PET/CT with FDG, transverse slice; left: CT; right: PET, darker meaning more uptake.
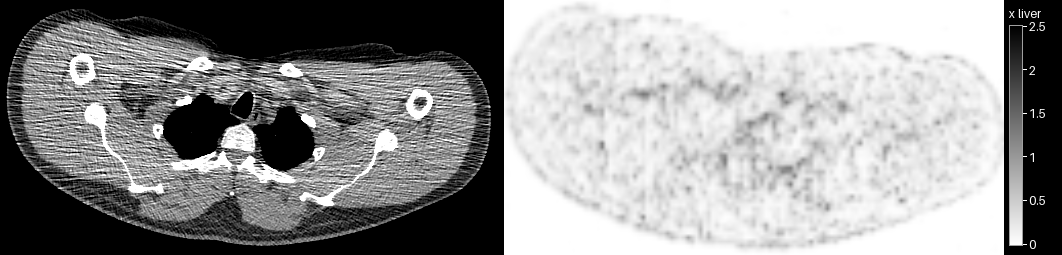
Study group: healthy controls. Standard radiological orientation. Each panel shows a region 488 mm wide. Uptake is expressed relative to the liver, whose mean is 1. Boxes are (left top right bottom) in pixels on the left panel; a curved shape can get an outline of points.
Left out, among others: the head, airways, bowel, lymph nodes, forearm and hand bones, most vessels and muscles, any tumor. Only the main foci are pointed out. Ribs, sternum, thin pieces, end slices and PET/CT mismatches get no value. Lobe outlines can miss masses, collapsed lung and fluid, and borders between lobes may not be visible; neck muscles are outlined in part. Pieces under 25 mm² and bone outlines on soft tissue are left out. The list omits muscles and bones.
The slice passes through the thoracic inlet.
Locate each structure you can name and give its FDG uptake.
On this slice:
Left upper lobe: (256 109 311 168); mean uptake 0.3 times the liver's
Right upper lobe: (166 97 237 156); mean uptake 0.2 times the liver's